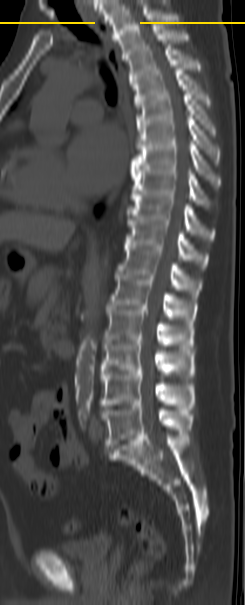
The yellow line on this side view shows where the following axial slice lies.
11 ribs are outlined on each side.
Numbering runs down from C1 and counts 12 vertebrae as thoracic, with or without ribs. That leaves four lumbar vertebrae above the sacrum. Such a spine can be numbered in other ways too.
Level: T1.
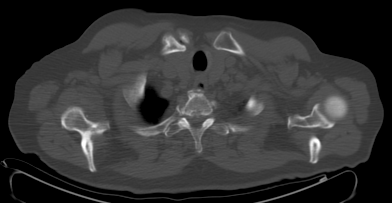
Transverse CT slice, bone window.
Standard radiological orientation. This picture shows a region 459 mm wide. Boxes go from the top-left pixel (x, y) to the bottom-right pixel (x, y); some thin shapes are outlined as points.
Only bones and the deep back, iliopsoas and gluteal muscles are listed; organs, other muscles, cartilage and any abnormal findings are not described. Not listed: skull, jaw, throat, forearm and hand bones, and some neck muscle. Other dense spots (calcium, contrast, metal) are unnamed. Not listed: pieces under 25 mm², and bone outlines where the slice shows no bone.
Anatomy:
- T1 vertebra: (181, 93) to (212, 116) and outline (209, 122) (212, 122) (200, 136) (201, 150) (199, 152) (195, 148) (195, 142) (190, 131) (185, 127) (189, 126) (193, 129) (199, 129) (203, 124)
- Part of T2: (165, 118) to (188, 136) and (213, 124) to (228, 135) and (203, 119) to (212, 123)
- Left 1st rib: (245, 98) to (262, 115)
- Left 2nd rib: (226, 124) to (247, 132)
- Right 1st rib: (123, 76) to (145, 106)
- Right 2nd rib: outline (171, 117) (175, 118) (161, 132) (153, 135) (142, 135) (134, 129) (134, 127) (156, 126)
- Left clavicle: (213, 32) to (243, 54)
- Right clavicle: (162, 34) to (186, 53)
- Left humerus: (321, 95) to (347, 121)
- Left scapula: outline (320, 102) (323, 112) (335, 123) (314, 131) (321, 147) (317, 160) (311, 162) (309, 131) (303, 127) (289, 126) (288, 121) (290, 117) (309, 114)
- Right scapula: outline (70, 106) (81, 108) (85, 116) (93, 122) (108, 123) (108, 127) (94, 140) (93, 171) (89, 168) (81, 148) (81, 136) (61, 123) (61, 115)
- Left deep back muscles: (203, 131) to (228, 153)
- Right deep back muscles: (165, 132) to (191, 156)